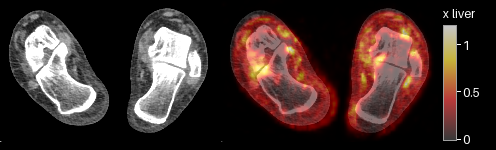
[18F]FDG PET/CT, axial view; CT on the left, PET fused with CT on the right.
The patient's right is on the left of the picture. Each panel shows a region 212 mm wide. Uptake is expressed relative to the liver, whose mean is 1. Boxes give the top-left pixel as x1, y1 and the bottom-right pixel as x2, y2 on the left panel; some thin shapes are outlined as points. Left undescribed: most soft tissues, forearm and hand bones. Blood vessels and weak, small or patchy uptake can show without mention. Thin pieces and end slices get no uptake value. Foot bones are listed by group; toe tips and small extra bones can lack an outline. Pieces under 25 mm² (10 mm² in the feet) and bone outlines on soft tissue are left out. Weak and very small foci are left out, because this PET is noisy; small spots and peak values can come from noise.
Ankle or foot level.
Anatomy and uptake:
Left fibula: x1=188 y1=50 x2=200 y2=76
Left tarsal bones: x1=134 y1=27 x2=190 y2=123; mean uptake 0.1 times the liver's
Right tarsal bones: x1=24 y1=26 x2=95 y2=114; mean uptake 0.2 times the liver's